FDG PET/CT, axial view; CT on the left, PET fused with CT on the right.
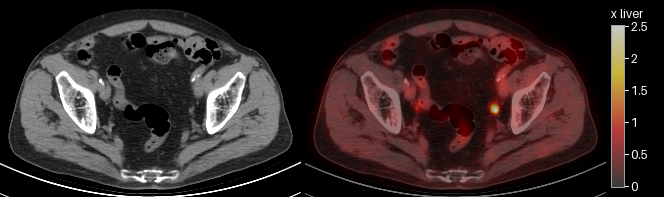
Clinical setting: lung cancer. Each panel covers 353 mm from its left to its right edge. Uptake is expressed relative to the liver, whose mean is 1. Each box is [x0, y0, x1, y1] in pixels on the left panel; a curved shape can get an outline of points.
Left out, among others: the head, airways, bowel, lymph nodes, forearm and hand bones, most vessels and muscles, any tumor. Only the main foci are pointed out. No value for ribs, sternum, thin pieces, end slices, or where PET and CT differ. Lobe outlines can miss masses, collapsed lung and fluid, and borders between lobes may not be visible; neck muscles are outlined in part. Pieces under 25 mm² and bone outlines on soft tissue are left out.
Pelvis.
[{"structure": "left iliac artery", "location": "[191, 69, 202, 81]"}, {"structure": "right external iliac artery", "location": "[99, 79, 103, 88]"}, {"structure": "left external iliac vein", "location": "[193, 79, 202, 97]"}, {"structure": "right iliac vein", "location": "[100, 87, 110, 99]"}, {"structure": "left gluteus maximus", "location": "outline 255,135 270,137 261,148 225,160 195,175 185,175 189,165 217,148", "uptake": "mean uptake 0.4 times the liver's"}, {"structure": "right gluteus maximus", "location": "outline 26,128 70,142 103,157 116,169 118,176 110,176 36,148 30,142", "uptake": "mean uptake 0.3 times the liver's"}, {"structure": "left gluteus medius", "location": "[223, 81, 276, 139]", "uptake": "mean uptake 0.4 times the liver's"}, {"structure": "right gluteus medius", "location": "[21, 81, 56, 135]", "uptake": "mean uptake 0.3 times the liver's"}, {"structure": "left gluteus minimus", "location": "outline 252,75 260,78 257,100 249,111 227,125 244,101", "uptake": "mean uptake 0.4 times the liver's"}, {"structure": "right gluteus minimus", "location": "outline 41,75 48,78 53,96 74,125 62,121 43,102 39,90", "uptake": "mean uptake 0.3 times the liver's"}, {"structure": "left iliopsoas", "location": "[202, 57, 251, 91]", "uptake": "mean uptake 0.5 times the liver's"}, {"structure": "right iliopsoas", "location": "[48, 58, 97, 91]", "uptake": "mean uptake 0.3 times the liver's"}, {"structure": "left ilium", "location": "[206, 72, 244, 133]", "uptake": "mean uptake 0.4 times the liver's"}, {"structure": "right ilium", "location": "[56, 72, 96, 132]", "uptake": "mean uptake 0.3 times the liver's"}, {"structure": "coccyx or lowest sacrum", "location": "[121, 170, 177, 181]"}]
There is increased uptake outside the named organs at [187, 107, 192, 111] (peak over 2.5 x liver, where the scale ends).